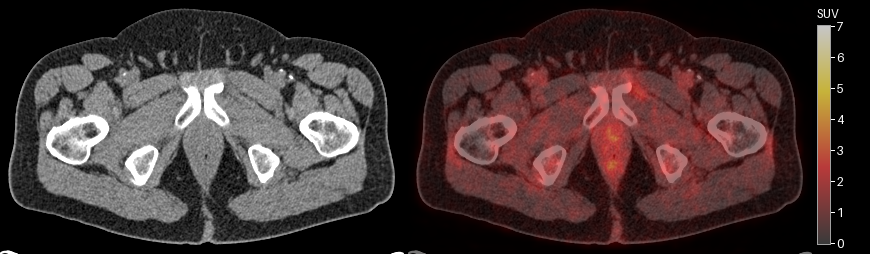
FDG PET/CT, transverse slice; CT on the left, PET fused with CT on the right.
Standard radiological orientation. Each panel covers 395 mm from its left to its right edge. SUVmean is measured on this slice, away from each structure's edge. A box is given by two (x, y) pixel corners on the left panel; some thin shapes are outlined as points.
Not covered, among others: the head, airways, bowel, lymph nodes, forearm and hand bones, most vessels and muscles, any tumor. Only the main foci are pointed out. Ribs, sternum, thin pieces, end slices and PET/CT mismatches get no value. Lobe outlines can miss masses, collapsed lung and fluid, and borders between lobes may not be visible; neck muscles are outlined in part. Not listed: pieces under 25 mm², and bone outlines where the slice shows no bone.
Pelvic level.
Structures:
Left gluteus maximus: (235, 155)-(363, 219); SUVmean 0.8
Right gluteus maximus: (41, 162)-(183, 221); SUVmean 0.8
Left iliopsoas: (295, 85)-(317, 110); SUVmean 0.9
Right iliopsoas: (86, 82)-(112, 110); SUVmean 0.8
Left ischium: (249, 145)-(279, 182); SUVmean 1.6
Left pubic bone: (204, 83)-(229, 128); SUVmean 1.4
Right ischium: (126, 145)-(157, 185); SUVmean 1.6
Right pubic bone: (175, 86)-(200, 130); SUVmean 1.8
Left femur: (299, 112)-(358, 157); SUVmean 0.9
Right femur: (46, 114)-(109, 164); SUVmean 0.9